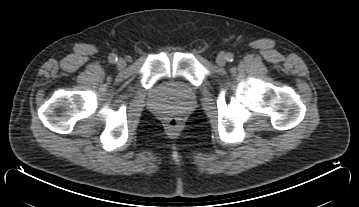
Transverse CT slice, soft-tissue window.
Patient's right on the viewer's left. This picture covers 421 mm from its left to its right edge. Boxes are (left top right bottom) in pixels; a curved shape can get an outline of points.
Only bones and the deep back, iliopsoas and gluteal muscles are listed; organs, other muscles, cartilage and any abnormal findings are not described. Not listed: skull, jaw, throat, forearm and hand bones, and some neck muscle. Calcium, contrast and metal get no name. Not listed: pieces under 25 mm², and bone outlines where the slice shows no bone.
The slice passes through the pelvis.
[{"structure": "left ischium", "location": "(217 93 249 142)"}, {"structure": "left pubic bone", "location": "(172 53 206 85)"}, {"structure": "right ischium", "location": "(101 106 127 150)"}, {"structure": "right pubic bone", "location": "(140 53 169 88)"}, {"structure": "left femur", "location": "(235 77 305 129)"}, {"structure": "right femur", "location": "(38 89 98 133)"}, {"structure": "left gluteus maximus", "location": "(195 130 306 174)"}, {"structure": "right gluteus maximus", "location": "(37 132 156 174)"}, {"structure": "left iliopsoas", "location": "(239 54 269 77)"}, {"structure": "right iliopsoas", "location": "(79 63 104 85)"}]